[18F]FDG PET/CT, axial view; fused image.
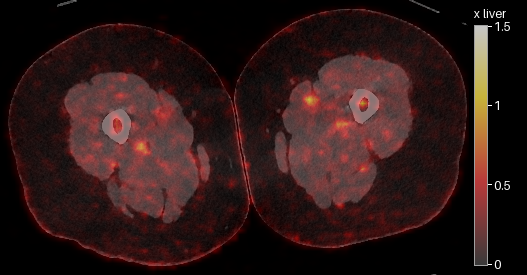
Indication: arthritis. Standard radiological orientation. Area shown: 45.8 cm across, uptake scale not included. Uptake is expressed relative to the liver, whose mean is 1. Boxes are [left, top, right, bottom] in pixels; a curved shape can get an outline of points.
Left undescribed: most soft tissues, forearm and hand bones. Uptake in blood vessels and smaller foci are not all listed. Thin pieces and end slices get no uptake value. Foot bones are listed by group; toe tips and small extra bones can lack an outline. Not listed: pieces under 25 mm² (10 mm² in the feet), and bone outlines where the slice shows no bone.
The slice passes through the thighs.
Left femur [350, 87, 378, 122]: mean uptake 0.3 times the liver's. Right femur, [101, 107, 131, 143], mean uptake 0.3 times the liver's.